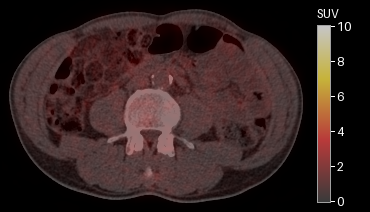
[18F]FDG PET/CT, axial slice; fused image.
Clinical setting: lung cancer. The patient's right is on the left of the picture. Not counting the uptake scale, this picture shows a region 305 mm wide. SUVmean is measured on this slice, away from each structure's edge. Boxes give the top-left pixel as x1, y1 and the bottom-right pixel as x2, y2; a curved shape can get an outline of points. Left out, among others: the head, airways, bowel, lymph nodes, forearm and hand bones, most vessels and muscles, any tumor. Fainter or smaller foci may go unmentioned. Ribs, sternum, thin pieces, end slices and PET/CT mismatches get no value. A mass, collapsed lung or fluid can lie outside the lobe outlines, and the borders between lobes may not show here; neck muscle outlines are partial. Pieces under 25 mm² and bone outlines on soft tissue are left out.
Abdominal level.
The aorta is at x1=152 y1=71 x2=171 y2=87, SUVmean 1.1. The inferior vena cava is at x1=127 y1=76 x2=148 y2=89. Left deep back muscles, x1=157 y1=148 x2=217 y2=192, SUVmean 0.6. Right deep back muscles x1=80 y1=145 x2=143 y2=189: SUVmean 0.7. Left psoas x1=180 y1=96 x2=209 y2=137: SUVmean 0.8. The right psoas is at x1=90 y1=90 x2=125 y2=132, SUVmean 0.8. Vertebrae (parts of two levels) x1=107 y1=90 x2=179 y2=155 and x1=178 y1=138 x2=192 y2=147 and x1=135 y1=142 x2=142 y2=149 and x1=158 y1=142 x2=166 y2=152: SUVmean 1.2.